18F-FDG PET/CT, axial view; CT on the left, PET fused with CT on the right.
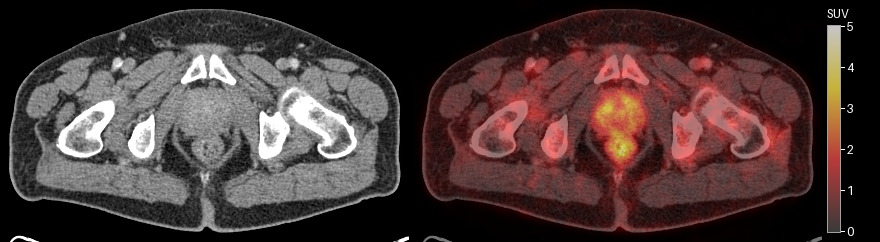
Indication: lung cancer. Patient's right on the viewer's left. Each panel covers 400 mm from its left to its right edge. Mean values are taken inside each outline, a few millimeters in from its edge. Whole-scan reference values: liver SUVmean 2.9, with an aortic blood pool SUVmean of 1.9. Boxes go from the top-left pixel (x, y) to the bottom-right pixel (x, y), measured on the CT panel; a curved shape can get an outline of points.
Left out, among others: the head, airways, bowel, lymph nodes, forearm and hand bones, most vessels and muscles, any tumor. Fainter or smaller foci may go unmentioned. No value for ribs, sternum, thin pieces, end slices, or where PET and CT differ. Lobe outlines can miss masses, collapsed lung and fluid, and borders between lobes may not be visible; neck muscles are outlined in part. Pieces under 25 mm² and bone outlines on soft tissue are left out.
Pelvic level.
Left femoral artery at (290, 58) to (298, 68). The right femoral artery is at (113, 58) to (121, 66). Left femoral vein at (277, 58) to (289, 69). Right femoral vein at (125, 58) to (133, 68). Left gluteus maximus (226, 152) to (370, 206): SUVmean 0.5. The right gluteus maximus is at (45, 158) to (185, 201), SUVmean 0.6. Left iliopsoas (302, 67) to (332, 103): SUVmean 0.7. The right iliopsoas is at (86, 70) to (112, 97), SUVmean 0.7. Left ischium, (259, 112) to (289, 158), SUVmean 1.3. Left pubic bone, (210, 55) to (235, 84), SUVmean 1.6. Right ischium (128, 115) to (153, 157): SUVmean 1.5. Right pubic body, (182, 55) to (205, 83), SUVmean 1.3. The coccyx or lowest sacrum is at (202, 175) to (207, 181). The left femur is at (282, 87) to (356, 158), SUVmean 0.9. Right femur, (58, 100) to (114, 156), SUVmean 0.9.